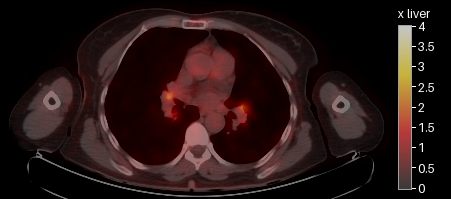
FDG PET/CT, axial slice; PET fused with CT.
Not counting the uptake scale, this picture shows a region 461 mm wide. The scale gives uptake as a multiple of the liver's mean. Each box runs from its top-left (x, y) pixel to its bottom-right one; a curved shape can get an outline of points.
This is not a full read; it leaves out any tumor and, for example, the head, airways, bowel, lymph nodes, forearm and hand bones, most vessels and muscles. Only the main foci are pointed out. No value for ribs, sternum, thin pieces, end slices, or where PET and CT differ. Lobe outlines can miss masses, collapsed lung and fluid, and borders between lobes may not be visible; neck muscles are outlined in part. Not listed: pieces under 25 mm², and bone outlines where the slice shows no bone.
The slice passes through the chest.
| Structure | Location | Uptake |
|---|---|---|
| lower lobe of the left lung | (210, 105) to (289, 163) | about 0.3 x liver |
| lower lobe of the right lung | (105, 100) to (198, 164) | about 0.3 x liver |
| middle lobe of the right lung | (131, 82) to (166, 104) | - |
| upper lobe of the left lung | (212, 29) to (289, 112) | about 0.2 x liver |
| upper lobe of the right lung | (105, 28) to (207, 110) | about 0.2 x liver |
| left atrium | (200, 92) to (213, 102) | - |
| aorta | (186, 53) to (211, 77) and (205, 113) to (225, 133) | about 0.8 x liver |
| pulmonary artery | (212, 51) to (232, 79) and (239, 111) to (245, 121) | about 0.7 x liver |
| left paraspinal muscles | (201, 161) to (226, 176) | about 0.4 x liver |
| right paraspinal muscles | (169, 161) to (193, 175) | about 0.4 x liver |
| left humerus | (332, 95) to (349, 112) | - |
| right humerus | (44, 91) to (59, 109) | about 0.2 x liver |
| left scapula | (258, 166) to (275, 177) | - |
| right scapula | (111, 161) to (131, 174) | - |
| sternum | (182, 20) to (206, 29) | - |
| vertebrae (parts of two levels) | (185, 124) to (208, 146) and (203, 151) to (209, 156) and (186, 152) to (192, 156) and (185, 156) to (209, 166) | - |
| right ribs | (117, 28) to (145, 67) and (101, 88) to (106, 103) and (101, 116) to (107, 131) and (110, 135) to (118, 149) and (162, 145) to (187, 168) and (130, 159) to (147, 168) | - |
| left ribs | (246, 35) to (272, 64) and (283, 81) to (290, 94) and (290, 106) to (295, 118) and (281, 127) to (289, 142) and (209, 144) to (231, 165) and (255, 151) to (272, 167) | - |
There is a focus of increased uptake in the chest, right of the midline (up to 2.3 x liver), at (166, 91) to (173, 100). Focal uptake in the left lung field, in or next to the upper lobe of the left lung, at (239, 103) to (247, 110): up to 2.2 x liver.